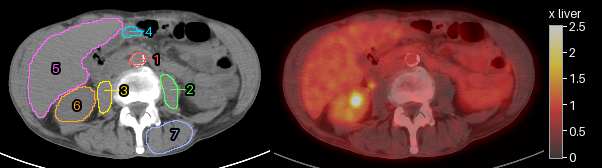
[18F]FDG PET/CT, transverse slice; CT on the left, PET fused with CT on the right.
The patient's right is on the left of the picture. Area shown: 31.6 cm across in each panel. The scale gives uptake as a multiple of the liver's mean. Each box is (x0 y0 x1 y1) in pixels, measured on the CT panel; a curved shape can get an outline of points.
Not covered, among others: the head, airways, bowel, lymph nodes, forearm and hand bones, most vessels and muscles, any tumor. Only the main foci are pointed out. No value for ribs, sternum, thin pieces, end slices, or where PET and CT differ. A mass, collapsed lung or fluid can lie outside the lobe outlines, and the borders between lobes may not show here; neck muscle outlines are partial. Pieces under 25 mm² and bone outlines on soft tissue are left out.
The slice passes through the abdomen.
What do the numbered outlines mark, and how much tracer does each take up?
1: aorta
2: left psoas muscle, about 0.3 x liver
3: right psoas muscle, about 0.4 x liver
4: stomach with its contents
5: liver, here 1.0 times the whole liver's mean
6: right kidney, about 1.5 x liver
7: left paraspinal muscles, about 0.4 x liver
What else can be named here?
Gallbladder: (82 57 91 69)
IVC: (114 59 128 71)
Right paraspinal muscles: (79 125 133 155); about 0.4 x liver
Vertebrae (parts of two levels): (120 67 159 125) and (119 108 128 125) and outline 145,114 148,115 151,122 140,132 143,151 139,153 136,151 136,133 131,126 125,124 125,119 129,115 139,125
On PET there is increased uptake at (77 95 86 105), in or next to the right kidney (peak above the display maximum of 2.5 x liver).